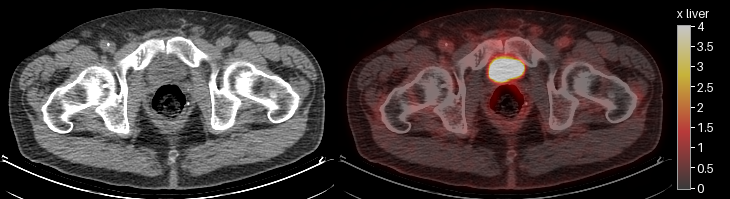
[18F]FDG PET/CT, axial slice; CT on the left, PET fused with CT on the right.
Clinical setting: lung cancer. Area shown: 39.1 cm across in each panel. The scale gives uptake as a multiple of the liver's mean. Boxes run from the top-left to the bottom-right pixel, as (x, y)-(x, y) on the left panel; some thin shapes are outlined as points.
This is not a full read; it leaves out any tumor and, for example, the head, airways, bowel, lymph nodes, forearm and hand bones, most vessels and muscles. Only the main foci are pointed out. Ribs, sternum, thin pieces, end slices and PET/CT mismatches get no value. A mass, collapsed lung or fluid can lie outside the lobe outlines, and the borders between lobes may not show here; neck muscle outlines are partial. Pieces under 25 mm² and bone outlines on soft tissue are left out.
The slice passes through the pelvis.
Urinary bladder (147, 53)-(186, 80): peak above 4 times the liver's mean, the top of the scale. The left femoral artery is at (223, 37)-(231, 46). The right femoral artery is at (100, 41)-(108, 50). Left femoral vein: (215, 39)-(223, 48). Right femoral vein: (109, 43)-(115, 51). Left gluteus maximus, (186, 120)-(303, 174), mean uptake 0.2 times the liver's. The right gluteus maximus is at (40, 133)-(156, 175), mean uptake 0.2 times the liver's. Left iliopsoas (235, 40)-(267, 68): mean uptake 0.3 times the liver's. Right iliopsoas, (71, 46)-(97, 62), mean uptake 0.3 times the liver's. The left acetabulum and ischium are at (209, 73)-(240, 130), mean uptake 0.3 times the liver's. Left pubic bone, (167, 37)-(205, 66), mean uptake 0.5 times the liver's. Right hip bone, outline (150, 40) (161, 41) (163, 46) (153, 52) (143, 68) (129, 68) (125, 74) (126, 119) (129, 131) (112, 131) (105, 125) (96, 108) (118, 95) (121, 90) (115, 67) (141, 44), mean uptake 0.4 times the liver's. Left femur (223, 60)-(298, 122): mean uptake 0.2 times the liver's. The right femur is at (42, 66)-(115, 133), mean uptake 0.2 times the liver's.